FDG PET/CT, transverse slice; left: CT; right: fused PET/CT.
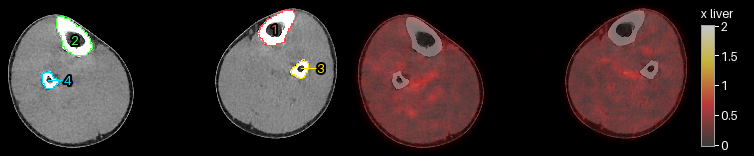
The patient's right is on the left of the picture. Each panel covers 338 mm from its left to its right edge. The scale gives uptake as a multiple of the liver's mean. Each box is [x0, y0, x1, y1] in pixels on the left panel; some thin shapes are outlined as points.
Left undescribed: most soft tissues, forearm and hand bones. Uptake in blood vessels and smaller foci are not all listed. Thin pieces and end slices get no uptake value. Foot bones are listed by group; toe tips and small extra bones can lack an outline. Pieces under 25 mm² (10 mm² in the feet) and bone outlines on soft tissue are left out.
The slice passes through the lower legs.
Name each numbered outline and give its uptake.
1: left tibia, mean uptake 0.1 times the liver's
2: right tibia, mean uptake 0.1 times the liver's
3: left fibula, mean uptake 0.1 times the liver's
4: right fibula